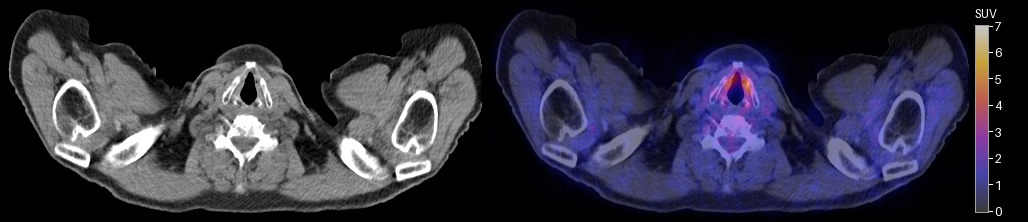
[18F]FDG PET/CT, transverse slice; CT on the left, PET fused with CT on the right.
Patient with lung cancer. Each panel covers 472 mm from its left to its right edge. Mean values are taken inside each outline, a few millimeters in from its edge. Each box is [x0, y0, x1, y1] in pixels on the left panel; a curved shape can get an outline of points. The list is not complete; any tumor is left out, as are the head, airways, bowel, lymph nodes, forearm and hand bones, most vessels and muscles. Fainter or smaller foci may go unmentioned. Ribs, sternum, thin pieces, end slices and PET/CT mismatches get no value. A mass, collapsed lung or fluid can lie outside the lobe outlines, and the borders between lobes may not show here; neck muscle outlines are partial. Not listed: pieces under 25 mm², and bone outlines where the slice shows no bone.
Level of the lower cervical spine.
[{"structure": "left deep back muscles (part)", "location": "[251, 156, 281, 186]", "uptake": "SUVmean about 1.0"}, {"structure": "right deep back muscles (part)", "location": "[202, 153, 231, 181]", "uptake": "SUVmean about 1.1"}, {"structure": "left clavicle", "location": "[337, 137, 382, 177]", "uptake": "SUVmean about 0.8"}, {"structure": "right clavicle", "location": "[106, 123, 164, 164]", "uptake": "SUVmean about 0.5"}, {"structure": "left humerus", "location": "[391, 91, 437, 157]", "uptake": "SUVmean about 0.6"}, {"structure": "right humerus", "location": "[52, 80, 100, 143]", "uptake": "SUVmean about 0.4"}, {"structure": "left scapula", "location": "[396, 156, 430, 181]", "uptake": "SUVmean about 0.7"}, {"structure": "right scapula", "location": "[55, 141, 89, 167]", "uptake": "SUVmean about 0.7"}, {"structure": "cervical vertebrae (parts of three levels)", "location": "[240, 116, 251, 118] and outline 237,116 256,119 264,125 261,130 265,134 274,131 270,137 276,144 271,149 257,150 248,160 246,153 260,139 256,135 228,137 231,127 223,118 231,124 and [217, 127, 222, 133] and [206, 134, 231, 144] and [215, 145, 242, 164]", "uptake": "SUVmean about 1.8"}]
There is a focus of increased uptake in the lower neck, left of the midline, in front of the spine (peak SUV 4.9 in this picture), at [253, 77, 264, 94]. A focus of increased uptake lies in the lower neck, near the midline, in front of the spine, at [237, 74, 250, 90]; peak SUV 4.2 in this picture.